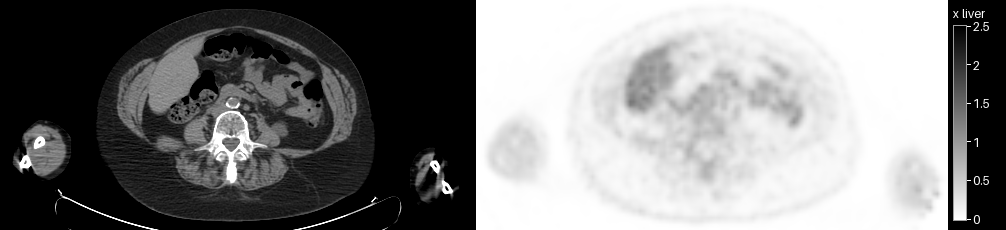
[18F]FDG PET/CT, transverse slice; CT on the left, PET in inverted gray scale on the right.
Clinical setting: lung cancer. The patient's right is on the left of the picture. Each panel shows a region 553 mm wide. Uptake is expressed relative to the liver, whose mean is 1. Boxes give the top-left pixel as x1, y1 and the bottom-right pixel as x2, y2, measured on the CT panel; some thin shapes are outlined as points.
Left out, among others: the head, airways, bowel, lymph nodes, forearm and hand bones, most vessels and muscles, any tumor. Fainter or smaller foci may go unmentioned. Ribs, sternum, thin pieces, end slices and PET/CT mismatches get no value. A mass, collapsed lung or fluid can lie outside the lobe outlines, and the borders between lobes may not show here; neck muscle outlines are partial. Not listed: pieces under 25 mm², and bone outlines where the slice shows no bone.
Abdomen.
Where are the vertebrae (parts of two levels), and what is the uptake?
Outline 228,111 238,112 244,118 248,138 252,142 268,148 254,147 249,157 239,148 233,155 227,174 229,157 224,150 212,155 208,149 195,149 212,139 217,118 and x1=236 y1=152 x2=245 y2=160 and x1=217 y1=153 x2=224 y2=160 and x1=228 y1=164 x2=235 y2=182; mean uptake 0.6 times the liver's.
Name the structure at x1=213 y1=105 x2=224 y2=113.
Inferior vena cava.
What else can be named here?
Aorta: x1=228 y1=97 x2=236 y2=106
Left psoas: x1=256 y1=118 x2=278 y2=145; mean uptake 0.3 times the liver's
Right deep back muscles: x1=176 y1=154 x2=224 y2=186; mean uptake 0.3 times the liver's
Left deep back muscles: x1=239 y1=154 x2=284 y2=188; mean uptake 0.3 times the liver's
Liver: x1=148 y1=38 x2=203 y2=113; here 1.0 times the whole liver's mean
Right psoas: x1=185 y1=118 x2=206 y2=143; mean uptake 0.4 times the liver's